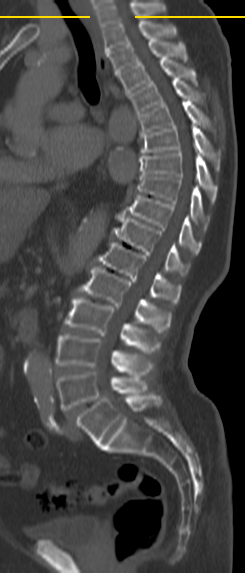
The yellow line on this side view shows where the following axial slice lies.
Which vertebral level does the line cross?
The line crosses the T1 vertebral body.
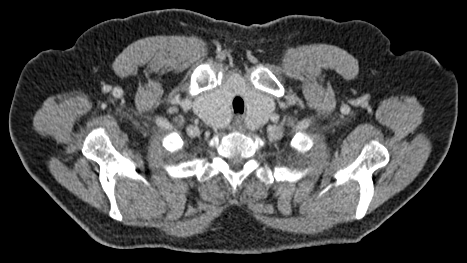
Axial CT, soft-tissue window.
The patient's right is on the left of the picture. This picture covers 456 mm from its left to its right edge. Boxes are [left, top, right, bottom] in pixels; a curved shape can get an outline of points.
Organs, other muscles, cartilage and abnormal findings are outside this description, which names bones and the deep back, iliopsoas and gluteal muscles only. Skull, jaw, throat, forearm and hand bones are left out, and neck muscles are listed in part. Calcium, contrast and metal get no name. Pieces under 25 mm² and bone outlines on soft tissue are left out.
| Structure | Location |
|---|---|
| T1 | [218, 133, 254, 156] and outline 219,165 227,166 233,173 238,173 247,166 257,165 241,180 240,184 235,186 235,189 224,173 219,170 |
| part of T2 | [198, 159, 227, 181] and [256, 168, 272, 182] and [244, 160, 255, 167] |
| left rib 1 | [292, 134, 311, 150] |
| left rib 2 | [271, 167, 303, 180] |
| right rib 1 | [164, 134, 181, 150] |
| right rib 2 | [167, 159, 206, 176] |
| left clavicle | [251, 67, 283, 96] |
| right clavicle | [190, 64, 220, 94] |
| left scapula | [335, 141, 388, 218] |
| right scapula | outline 97,129 102,129 114,149 133,163 135,172 143,180 119,178 116,181 114,196 120,220 110,215 111,202 100,180 100,166 82,151 88,135 |
| left paraspinal muscles | [241, 177, 267, 205] |
| right paraspinal muscles | [196, 177, 227, 207] |